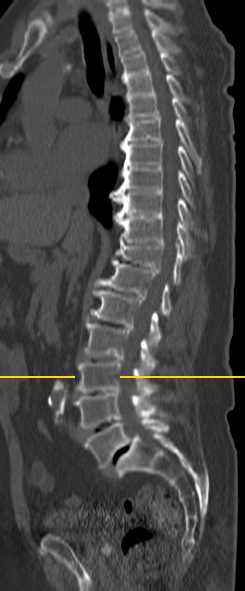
The yellow line on this side view shows where the following axial slice lies.
The slice is at L3.
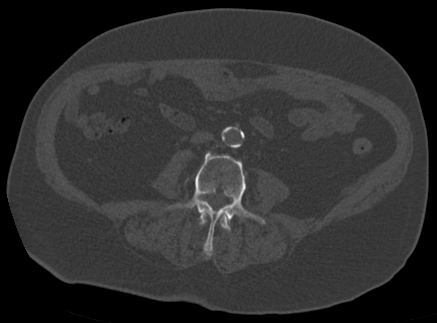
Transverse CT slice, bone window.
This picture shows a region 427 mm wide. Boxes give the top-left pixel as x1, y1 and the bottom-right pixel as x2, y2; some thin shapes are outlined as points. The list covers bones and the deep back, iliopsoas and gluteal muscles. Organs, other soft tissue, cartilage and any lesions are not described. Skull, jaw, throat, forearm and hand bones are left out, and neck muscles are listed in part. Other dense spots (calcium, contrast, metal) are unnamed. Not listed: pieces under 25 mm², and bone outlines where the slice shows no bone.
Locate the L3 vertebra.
Outline 208,152 212,157 227,155 239,161 245,184 240,205 244,211 263,220 261,223 253,217 237,214 229,219 227,214 220,214 214,223 210,256 204,253 204,243 208,239 211,217 207,213 201,214 196,205 177,206 187,204 194,197 195,177.
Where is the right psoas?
At x1=158 y1=152 x2=188 y2=196.
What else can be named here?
Left deep back muscles: x1=217 y1=223 x2=287 y2=270
Part of L2: x1=220 y1=217 x2=228 y2=228 and x1=201 y1=214 x2=205 y2=223
Left psoas: x1=257 y1=171 x2=285 y2=210
Right deep back muscles: x1=127 y1=214 x2=202 y2=265